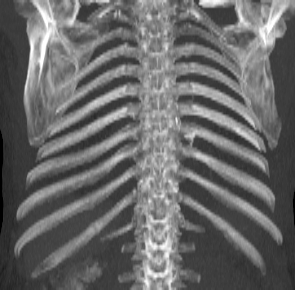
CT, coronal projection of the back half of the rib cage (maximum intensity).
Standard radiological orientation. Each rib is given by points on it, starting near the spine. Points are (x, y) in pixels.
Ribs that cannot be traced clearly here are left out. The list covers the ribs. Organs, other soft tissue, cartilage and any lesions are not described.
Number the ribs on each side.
Right 1st rib: (122, 5) (102, 10)
Left 1st rib: (182, 6) (202, 12)
Right 2nd rib: (124, 17) (103, 20)
Left 2nd rib: (182, 15) (203, 23)
Right 3rd rib: (124, 33) (105, 39)
Left 3rd rib: (183, 30) (204, 35)
Right 4th rib: (126, 49) (106, 58) (86, 71)
Left 4th rib: (185, 50) (206, 52) (227, 65)
Right 5th rib: (127, 70) (107, 77) (86, 89)
Left 5th rib: (185, 67) (206, 70) (228, 80)
Right 6th rib: (128, 88) (107, 97) (87, 110)
Left 6th rib: (186, 87) (207, 91) (229, 102)
Right 7th rib: (129, 109) (108, 119) (88, 131)
Left 7th rib: (187, 107) (208, 113) (229, 123)
Right 8th rib: (129, 131) (108, 143) (87, 154)
Left 8th rib: (188, 129) (208, 135) (229, 146)
Right 9th rib: (129, 150) (108, 165) (87, 178)
Left 9th rib: (187, 150) (208, 160) (229, 173)
Right 10th rib: (128, 173) (107, 189) (86, 201)
Left 10th rib: (187, 172) (207, 185) (228, 198)
Right 11th rib: (128, 198) (107, 217) (86, 234)
Left 11th rib: (186, 200) (207, 212) (228, 230)
Right 12th rib: (128, 226) (107, 236)
Left 12th rib: (186, 224)